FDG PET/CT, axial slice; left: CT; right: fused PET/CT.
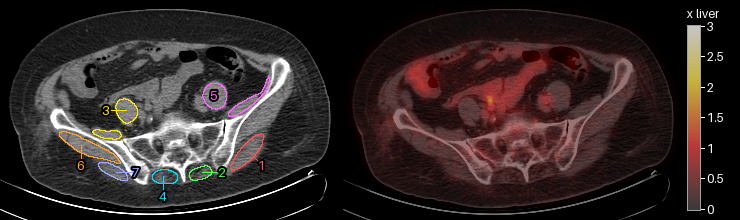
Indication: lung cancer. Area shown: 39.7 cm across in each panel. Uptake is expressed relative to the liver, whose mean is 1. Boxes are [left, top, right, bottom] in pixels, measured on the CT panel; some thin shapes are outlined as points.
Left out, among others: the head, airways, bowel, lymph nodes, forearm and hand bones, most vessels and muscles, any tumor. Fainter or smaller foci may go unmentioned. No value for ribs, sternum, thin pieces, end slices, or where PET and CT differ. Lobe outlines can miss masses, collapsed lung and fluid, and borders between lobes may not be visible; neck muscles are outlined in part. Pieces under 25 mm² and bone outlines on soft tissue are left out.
The slice passes through the pelvis.
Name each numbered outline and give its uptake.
1: left gluteus maximus, mean uptake 0.2 times the liver's
2: left deep back muscles, mean uptake 0.2 times the liver's
3: right psoas and iliacus, mean uptake 0.3 times the liver's
4: right deep back muscles, mean uptake 0.2 times the liver's
5: left psoas and iliacus, mean uptake 0.3 times the liver's
6: right gluteus medius, mean uptake 0.2 times the liver's
7: right gluteus maximus, mean uptake 0.2 times the liver's
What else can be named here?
Left iliac artery: [198, 97, 204, 102]
Right iliac artery: [143, 103, 150, 110]
Left iliac vein: [196, 102, 206, 111]
Right iliac vein: [138, 111, 145, 119]
Left gluteus medius: outline 286,83 290,84 289,94 274,118 239,143 237,138 246,121; mean uptake 0.2 times the liver's
Left ilium: outline 278,58 288,64 283,83 241,123 231,157 226,166 218,170 213,162 213,154 224,139 225,121 243,115 262,98 270,87 272,65; mean uptake 0.3 times the liver's
Right ilium: outline 54,109 61,109 75,126 100,139 123,140 132,157 146,166 146,183 135,180 120,158 106,145 75,131 56,128 50,118; mean uptake 0.3 times the liver's
Sacrum: [124, 118, 223, 180]; mean uptake 0.4 times the liver's